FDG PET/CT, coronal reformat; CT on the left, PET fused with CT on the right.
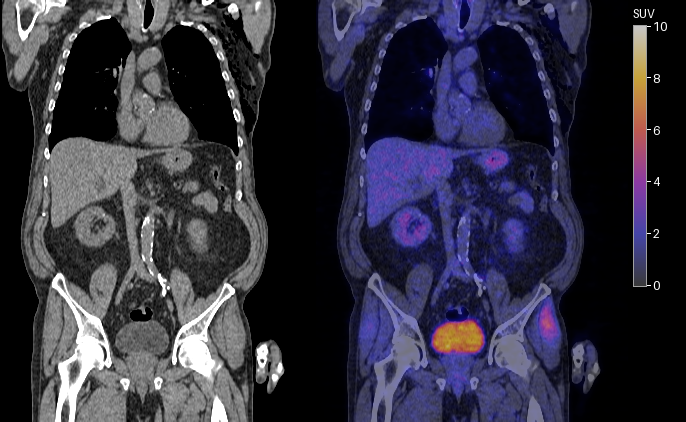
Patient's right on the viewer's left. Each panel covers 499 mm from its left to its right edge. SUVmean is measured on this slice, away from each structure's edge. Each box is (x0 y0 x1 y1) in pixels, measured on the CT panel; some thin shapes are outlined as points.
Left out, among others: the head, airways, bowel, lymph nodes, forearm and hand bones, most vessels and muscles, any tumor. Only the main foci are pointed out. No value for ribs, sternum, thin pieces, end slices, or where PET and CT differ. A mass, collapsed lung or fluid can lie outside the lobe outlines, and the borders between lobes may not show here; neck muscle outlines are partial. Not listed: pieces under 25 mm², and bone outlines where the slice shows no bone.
The plane lies in the middle of the trunk.
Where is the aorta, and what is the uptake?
At (141 208 154 258) and (138 49 160 68) and (133 92 152 115); SUVmean about 1.6.
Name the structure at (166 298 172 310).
Left iliac vein.
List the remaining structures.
Right kidney: (74 206 114 245); SUVmean about 2.5
Liver: (49 137 170 226); SUVmean about 2.1
Left upper lobe: (162 26 234 138); SUVmean about 0.4
Left clavicle: (202 0 212 5)
Left gluteus medius: (224 298 241 348); SUVmean about 2.5 away from the focus
Urinary bladder: (115 323 167 353); peak SUV 8.6 in this picture
Inferior vena cava: (118 173 140 262); SUVmean about 1.3
Right iliac vein: outline 130,264 137,264 137,267 126,283 119,301 115,303 115,296
Left iliac artery: outline 147,259 151,259 158,273 167,279 168,288 163,288 158,279 150,273 146,263; SUVmean about 1.3
Left ventricle: (145 109 184 138); SUVmean about 1.4
Left kidney: (186 219 206 247)
Right upper lobe: (60 19 129 95); SUVmean about 0.4
Right ilium and acetabulum: outline 58,272 62,274 67,292 76,303 99,319 107,341 107,352 111,362 109,367 105,365 101,367 101,362 105,358 103,355 102,357 95,346 77,342 77,332 79,331 77,317 62,294 51,284 52,279; SUVmean about 0.9
Left gluteus minimus: (210 306 224 352); SUVmean about 1.2
Left humerus: (255 2 259 10)
Left scapula: (228 4 236 12)
Right scapula: (44 0 64 14); SUVmean about 1.0
Left common iliac vein: (136 264 154 282); SUVmean about 1.8
Right atrium: (116 103 143 140); SUVmean about 1.4
Portal and splenic vein: (177 184 181 188)
Right humerus: (16 0 44 40); SUVmean about 0.6
Left inferior pubic (ischiopubic) ramus: (155 377 161 389)
Right lower lobe: (49 124 115 149); SUVmean about 0.3
Right ribs: (96 15 109 20) and (80 23 89 27) and (69 34 76 40) and (63 51 68 57) and (58 66 64 74) and (54 83 60 91) and (49 99 54 110) and (46 124 50 134) and (44 148 48 157) and (44 176 46 185)
Left ribs: (181 23 192 25) and (197 24 205 31) and (209 38 217 44) and (216 53 223 59) and (222 71 228 80) and (228 90 234 98) and (233 109 239 121) and (237 137 241 145) and (236 161 240 168) and (236 189 241 200)
Pancreas: (183 180 198 192); SUVmean about 1.7
Right middle lobe: (52 90 116 125); SUVmean about 0.4
Right iliopsoas: (68 264 115 316); SUVmean about 0.9
Right gluteus medius: (42 291 61 361); SUVmean about 1.6
Left ilium and acetabulum: outline 224,283 229,283 234,292 215,309 206,326 206,340 203,342 194,340 183,346 180,352 178,350 175,354 175,363 172,363 171,356 174,341 180,328 218,299; SUVmean about 0.9
Right thyroid lobe: (128 4 142 29); SUVmean about 1.5
Right femur: (55 341 102 421); SUVmean about 0.7
Right gluteus minimus: (59 300 76 353); SUVmean about 1.5
Right inferior pubic (ischiopubic) ramus: (120 379 128 389)
Left femur: (179 339 220 380) and (211 396 226 421); SUVmean about 0.6
Left lower lobe: (206 129 237 153)
Left iliopsoas: (171 268 221 322) and (205 381 208 385); SUVmean about 0.9
Left thyroid lobe: (149 0 167 31); SUVmean about 1.3
Pulmonary artery: (141 71 159 93); SUVmean about 1.8
Stomach: (157 148 192 172); SUVmean about 2.7
Myocardium: outline 161,103 174,103 187,114 190,124 189,136 182,142 157,143 147,138 147,124 154,136 161,139 177,139 182,137 185,132 185,124 181,116 173,110 159,108; SUVmean about 0.8
There is a focus of increased uptake in the left gluteus medius (peak SUV 5.5 in this picture), at (225 309 236 331).